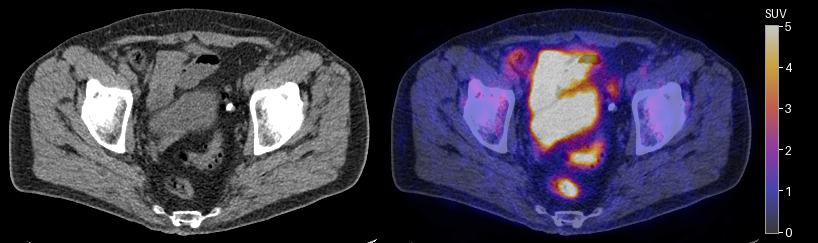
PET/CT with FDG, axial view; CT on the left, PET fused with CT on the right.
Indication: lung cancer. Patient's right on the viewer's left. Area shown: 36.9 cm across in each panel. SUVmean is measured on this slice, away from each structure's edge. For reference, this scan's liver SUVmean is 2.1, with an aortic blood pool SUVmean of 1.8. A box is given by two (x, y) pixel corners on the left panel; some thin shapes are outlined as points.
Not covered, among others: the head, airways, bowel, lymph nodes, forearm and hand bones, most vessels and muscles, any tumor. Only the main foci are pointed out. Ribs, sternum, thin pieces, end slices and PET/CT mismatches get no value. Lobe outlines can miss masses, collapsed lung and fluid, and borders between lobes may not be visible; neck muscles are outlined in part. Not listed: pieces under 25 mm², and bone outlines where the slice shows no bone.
The slice passes through the pelvis.
| Structure | Location | Uptake |
|---|---|---|
| urinary bladder | (148, 90)-(217, 134) | peak above SUV 5, the top of the scale |
| left external iliac or femoral artery | (256, 67)-(264, 77) | - |
| right external iliac or femoral artery | (119, 62)-(128, 72) | - |
| left external iliac or femoral vein | (243, 72)-(256, 89) | - |
| right external iliac or femoral vein | (125, 70)-(136, 83) | - |
| left gluteus maximus | outline (342, 139) (344, 158) (329, 180) (291, 192) (247, 214) (229, 214) (228, 207) (234, 196) (246, 187) (283, 167) (324, 153) | SUVmean 0.5 |
| right gluteus maximus | outline (36, 132) (57, 149) (125, 179) (144, 199) (152, 214) (137, 214) (40, 175) (32, 151) | SUVmean 0.5 |
| left gluteus medius | (297, 81)-(345, 154) | SUVmean 0.6 |
| right gluteus medius | (29, 76)-(68, 143) | SUVmean 0.7 |
| left gluteus minimus | (293, 78)-(325, 140) | SUVmean 0.6 |
| right gluteus minimus | outline (63, 76) (70, 82) (71, 101) (91, 138) (82, 137) (72, 128) (60, 109) (57, 87) | SUVmean 0.7 |
| left iliopsoas | (257, 58)-(309, 86) | SUVmean 0.9 |
| right iliopsoas | (76, 55)-(125, 88) | SUVmean 0.9 |
| left ilium and acetabulum | (250, 83)-(303, 154) | SUVmean 1.1 |
| right ilium and acetabulum | (81, 78)-(131, 153) | SUVmean 1.3 |
| sacrum | (169, 209)-(219, 226) and (154, 206)-(163, 213) | SUVmean 0.6 |
On PET there is increased uptake at (148, 50)-(214, 145), in or next to the urinary bladder (peak above SUV 5, the top of the scale).
Further areas of uptake in the abdomen or pelvis: (190, 152)-(214, 162) and (178, 180)-(195, 196); highest among them: peak above SUV 5, the top of the scale.